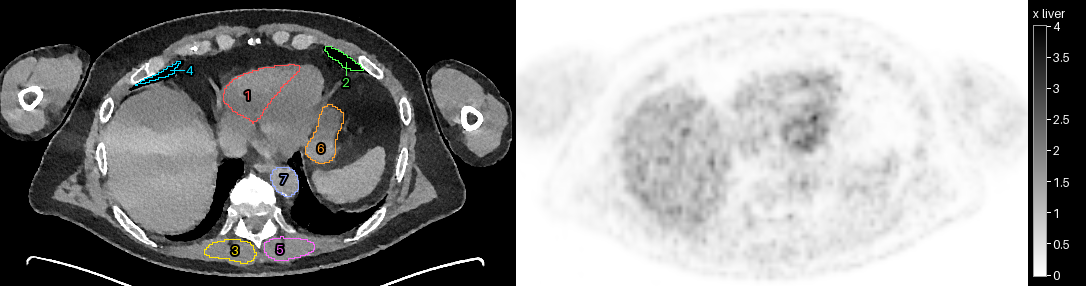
FDG PET/CT, axial view; CT on the left, PET in inverted gray scale on the right.
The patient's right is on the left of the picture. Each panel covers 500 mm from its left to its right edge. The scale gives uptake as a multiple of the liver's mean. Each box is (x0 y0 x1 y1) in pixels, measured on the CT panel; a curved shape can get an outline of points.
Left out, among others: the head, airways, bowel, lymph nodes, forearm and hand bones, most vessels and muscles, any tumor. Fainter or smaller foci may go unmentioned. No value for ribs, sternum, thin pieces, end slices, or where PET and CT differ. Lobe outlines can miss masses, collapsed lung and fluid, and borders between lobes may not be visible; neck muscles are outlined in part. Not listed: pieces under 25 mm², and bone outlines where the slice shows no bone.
Lower chest and upper abdomen.
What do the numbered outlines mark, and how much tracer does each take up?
1: right ventricle, mean uptake 0.8 times the liver's
2: left upper lobe
3: right deep back muscles, mean uptake 0.5 times the liver's
4: right middle lobe
5: left deep back muscles, mean uptake 0.5 times the liver's
6: stomach, mean uptake 0.3 times the liver's
7: aorta, mean uptake 0.9 times the liver's
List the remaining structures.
Liver: (104 84 217 234); mean uptake on this slice 1.0 times the whole liver's mean
Left lower lobe: outline 295,154 300,154 300,168 307,188 325,209 332,213 358,213 380,205 366,220 340,234 318,234 304,228 292,216 299,196 299,175 288,160; mean uptake 0.3 times the liver's
Right lower lobe: outline 229,160 240,160 243,169 229,189 214,225 197,239 169,239 169,236 191,232 206,219 215,200 219,167
Spleen: (312 146 386 203); mean uptake 0.6 times the liver's
Myocardium: (260 67 323 151); mean uptake 1.2 times the liver's
Right atrium: (217 102 253 140); mean uptake 0.7 times the liver's
Left ventricle: (277 76 316 134)
Inferior vena cava: (219 134 246 156)
Left humerus: (461 104 483 131); mean uptake 0.1 times the liver's
Right humerus: (18 84 42 110); mean uptake 0.3 times the liver's
Vertebrae (parts of two levels): (232 177 274 212) and (236 213 248 229) and (264 218 274 229) and (236 229 275 248); mean uptake 0.5 times the liver's
Right ribs: (131 64 154 83) and (100 98 113 121) and (97 142 106 174) and outline 114,205 156,246 140,240 127,231 115,217 and (217 209 234 236)
Left ribs: (358 56 382 78) and (400 98 410 123) and (397 148 407 181) and outline 383,207 385,207 384,217 374,228 367,234 353,240 346,240 353,239 361,225 376,215 378,210 and (274 209 295 232)